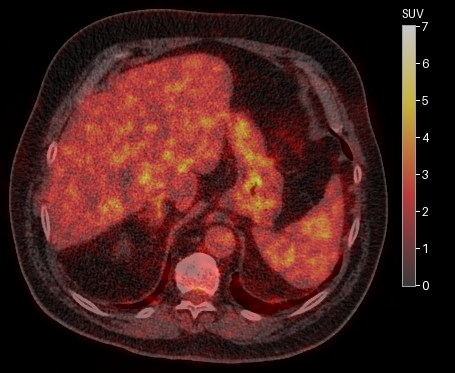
PET/CT with FDG, axial view; fused image.
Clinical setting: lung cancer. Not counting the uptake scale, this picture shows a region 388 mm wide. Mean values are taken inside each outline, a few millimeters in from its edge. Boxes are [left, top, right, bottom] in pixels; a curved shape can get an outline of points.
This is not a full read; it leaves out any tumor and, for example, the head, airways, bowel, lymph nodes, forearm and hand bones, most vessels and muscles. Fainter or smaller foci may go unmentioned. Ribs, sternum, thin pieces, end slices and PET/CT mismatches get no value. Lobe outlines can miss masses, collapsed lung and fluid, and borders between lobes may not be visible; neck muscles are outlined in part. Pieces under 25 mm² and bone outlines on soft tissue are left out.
Level of the lung bases and upper abdomen.
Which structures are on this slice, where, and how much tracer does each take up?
| Structure | Location | Uptake |
|---|---|---|
| right adrenal gland | [138, 205, 166, 225] | - |
| liver | [49, 54, 234, 248] | SUVmean 2.5 |
| left lower lobe | outline 233,274 237,276 241,288 261,302 300,299 288,307 266,313 250,310 233,296 230,288 and [327, 260, 340, 279] and [346, 149, 351, 158] | - |
| right lower lobe | [130, 262, 169, 307] | - |
| left upper lobe | [343, 143, 348, 151] | - |
| spleen | [252, 175, 343, 287] | SUVmean 2.6 |
| stomach | [218, 112, 283, 225] | SUVmean 3.0; in or next to it: peak SUV 5.9 in this picture |
| aorta | [206, 226, 235, 258] | SUVmean 2.3 |
| inferior vena cava | [166, 186, 180, 201] | - |
| left deep back muscles | [199, 312, 263, 339] | SUVmean 0.9 |
| right deep back muscles | [127, 312, 189, 336] | SUVmean 0.9 |
| vertebra | [176, 254, 218, 295] and [175, 300, 217, 316] | SUVmean 2.3 |
| right ribs | [47, 142, 55, 164] and [41, 206, 49, 239] and [72, 292, 111, 316] and [136, 308, 154, 316] | - |
| left ribs | [333, 125, 342, 131] and [355, 166, 360, 182] and [349, 220, 358, 247] and [289, 291, 326, 316] and [241, 309, 260, 319] | - |